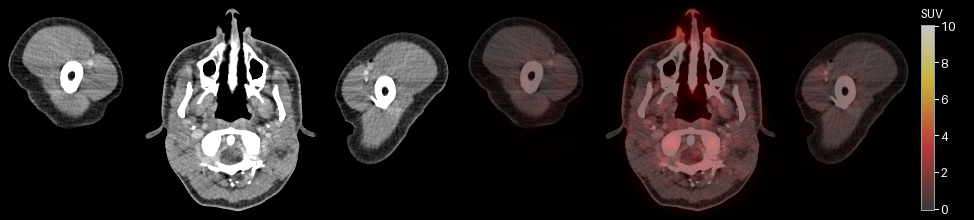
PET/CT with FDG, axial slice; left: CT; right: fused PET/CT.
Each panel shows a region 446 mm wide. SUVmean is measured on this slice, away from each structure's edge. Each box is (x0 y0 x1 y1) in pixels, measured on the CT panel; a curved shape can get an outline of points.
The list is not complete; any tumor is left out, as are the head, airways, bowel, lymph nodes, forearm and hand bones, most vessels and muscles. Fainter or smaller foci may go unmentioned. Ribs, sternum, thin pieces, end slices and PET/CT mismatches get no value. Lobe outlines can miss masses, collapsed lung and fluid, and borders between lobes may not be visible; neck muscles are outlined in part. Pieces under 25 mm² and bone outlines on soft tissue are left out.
Level of the upper cervical spine.
Left humerus (374 75 394 108): mean SUV 0.7. Right humerus, (60 61 82 92), mean SUV 0.7. Cervical vertebrae (parts of two levels) (202 129 258 173) and (228 137 233 143): mean SUV 2.2.